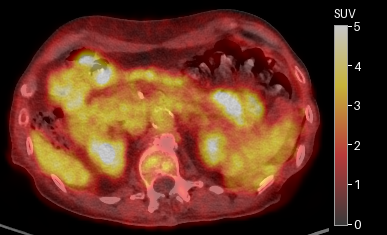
PET/CT with FDG, transverse slice; fused image.
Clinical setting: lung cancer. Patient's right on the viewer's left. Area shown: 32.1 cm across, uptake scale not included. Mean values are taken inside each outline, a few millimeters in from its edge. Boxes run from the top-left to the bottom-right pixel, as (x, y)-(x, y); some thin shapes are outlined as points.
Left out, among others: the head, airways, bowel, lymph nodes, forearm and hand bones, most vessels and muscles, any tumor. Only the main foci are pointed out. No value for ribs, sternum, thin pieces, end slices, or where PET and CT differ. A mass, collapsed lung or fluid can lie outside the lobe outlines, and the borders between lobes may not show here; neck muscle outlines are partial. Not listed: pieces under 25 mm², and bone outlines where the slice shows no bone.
The slice passes through the abdomen.
Anatomy and uptake:
- Left kidney: outline (222, 118) (228, 118) (231, 123) (214, 132) (217, 135) (219, 153) (212, 156) (198, 143) (200, 138) (211, 133) (211, 124)
- Right kidney: (86, 126)-(127, 174); over SUV 5, where the scale ends
- Liver: (34, 138)-(90, 185); SUVmean about 3.5
- Pancreas: (189, 92)-(244, 113) and (118, 103)-(128, 108)
- Spleen: (222, 104)-(293, 176); SUVmean about 2.9
- Aorta: (149, 106)-(174, 128); SUVmean about 3.2
- Inferior vena cava: (126, 115)-(147, 134); SUVmean about 3.1
- Left deep back muscles: (179, 190)-(248, 214); SUVmean about 1.1
- Right deep back muscles: (114, 202)-(164, 220); SUVmean about 1.3
- Right psoas: (130, 176)-(137, 185)
- Vertebra: outline (162, 137) (173, 141) (179, 176) (184, 181) (198, 181) (201, 185) (190, 186) (186, 191) (188, 200) (184, 200) (177, 192) (170, 192) (176, 183) (172, 177) (157, 178) (152, 189) (162, 195) (156, 198) (155, 208) (150, 211) (139, 163) (143, 154) and (131, 194)-(142, 198); SUVmean about 2.5
- Right ribs: (21, 85)-(30, 95) and (19, 109)-(27, 124) and (26, 138)-(31, 154) and (52, 175)-(65, 191) and (101, 198)-(119, 203)
- Left ribs: (295, 67)-(304, 82) and (306, 107)-(312, 121) and (297, 146)-(304, 164) and (258, 177)-(272, 191) and (209, 186)-(222, 193)
Increased uptake in or close to the right kidney lies at (99, 144)-(113, 161); peak over SUV 5, where the scale ends.
There is a focus of increased uptake over the pancreas (peak over SUV 5, where the scale ends), at (217, 94)-(239, 111).
There is increased uptake outside the named organs at (99, 72)-(107, 82) (peak over SUV 5, where the scale ends).